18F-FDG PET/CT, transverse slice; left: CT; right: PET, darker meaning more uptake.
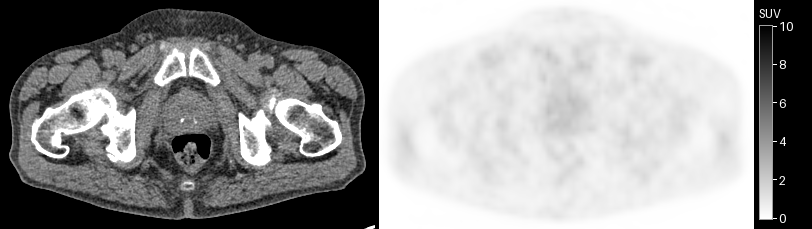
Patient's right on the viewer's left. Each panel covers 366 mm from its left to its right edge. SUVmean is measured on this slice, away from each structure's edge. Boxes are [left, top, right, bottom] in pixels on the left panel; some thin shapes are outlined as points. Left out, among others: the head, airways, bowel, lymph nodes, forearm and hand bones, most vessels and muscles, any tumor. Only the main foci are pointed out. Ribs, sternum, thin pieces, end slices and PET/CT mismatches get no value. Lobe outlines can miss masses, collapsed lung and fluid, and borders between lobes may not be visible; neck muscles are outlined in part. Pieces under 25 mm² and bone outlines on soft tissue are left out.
Pelvis.
[{"structure": "left femoral artery", "location": "[264, 55, 273, 66]"}, {"structure": "right femoral artery", "location": "[103, 50, 111, 60]"}, {"structure": "left femoral vein", "location": "[250, 55, 259, 65]"}, {"structure": "right femoral vein", "location": "[114, 52, 122, 60]"}, {"structure": "left gluteus maximus", "location": "[207, 153, 351, 205]", "uptake": "mean SUV 0.7"}, {"structure": "right gluteus maximus", "location": "[24, 157, 163, 206]", "uptake": "mean SUV 0.7"}, {"structure": "left iliopsoas muscle", "location": "[274, 66, 310, 96]", "uptake": "mean SUV 0.8"}, {"structure": "right iliopsoas muscle", "location": "[67, 60, 100, 85]", "uptake": "mean SUV 0.9"}, {"structure": "left ischium", "location": "[238, 113, 270, 165]", "uptake": "mean SUV 1.2"}, {"structure": "left pubis", "location": "[189, 47, 219, 85]", "uptake": "mean SUV 1.6"}, {"structure": "right ischium", "location": "[104, 109, 134, 162]", "uptake": "mean SUV 1.2"}, {"structure": "right pubis", "location": "[155, 47, 185, 85]", "uptake": "mean SUV 1.5"}, {"structure": "coccyx or lowest sacrum", "location": "[181, 181, 193, 189]"}, {"structure": "left femur", "location": "[265, 95, 341, 156]", "uptake": "mean SUV 0.8"}, {"structure": "right femur", "location": "[31, 87, 117, 157]", "uptake": "mean SUV 0.7"}]